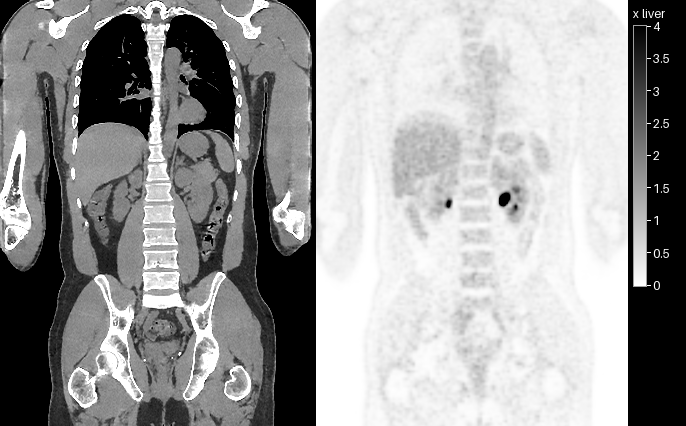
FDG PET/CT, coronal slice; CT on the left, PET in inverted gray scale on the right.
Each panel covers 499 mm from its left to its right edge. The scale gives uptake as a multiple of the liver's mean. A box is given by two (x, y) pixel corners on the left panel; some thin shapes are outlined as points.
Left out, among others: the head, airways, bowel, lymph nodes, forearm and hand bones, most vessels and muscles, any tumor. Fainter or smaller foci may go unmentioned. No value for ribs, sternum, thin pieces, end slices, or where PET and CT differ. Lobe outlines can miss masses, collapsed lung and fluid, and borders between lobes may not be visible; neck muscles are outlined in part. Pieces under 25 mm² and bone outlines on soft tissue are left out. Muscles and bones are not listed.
The plane lies in the middle of the trunk.
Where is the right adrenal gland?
At (136, 154)-(141, 163).
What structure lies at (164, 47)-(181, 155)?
Aorta, mean uptake 0.8 times the liver's.
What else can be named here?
Pancreas: (194, 162)-(217, 180); mean uptake 0.7 times the liver's
Right lower lobe: (77, 61)-(150, 136); mean uptake 0.3 times the liver's
Left kidney: (175, 166)-(212, 220); mean uptake 1.4 times the liver's
Right kidney: (112, 180)-(128, 220) and (128, 169)-(141, 186)
Left lower lobe: outline (189, 86) (213, 104) (233, 110) (233, 138) (225, 131) (212, 126) (184, 130) (178, 135) (179, 124) (198, 124) (207, 115) (205, 106) (191, 93); mean uptake 0.2 times the liver's
Myocardium: (178, 99)-(204, 121)
Liver: (75, 121)-(143, 204); here 1.0 times the whole liver's mean
Spleen: (206, 130)-(234, 171); mean uptake 0.8 times the liver's
Left upper lobe: (166, 14)-(235, 109); mean uptake 0.2 times the liver's
Stomach: (179, 131)-(207, 156); mean uptake 0.8 times the liver's
Right upper lobe: (81, 12)-(146, 78); mean uptake 0.2 times the liver's
Left adrenal gland: (175, 156)-(181, 165)
Increased uptake in or close to the left kidney lies at (182, 191)-(193, 205), (196, 187)-(202, 193) and (196, 204)-(201, 211); brightest of these: peak above 4 times the liver's mean, the top of the scale. Increased uptake in or close to the right kidney lies at (129, 199)-(135, 208); peak above 4 times the liver's mean, the top of the scale.